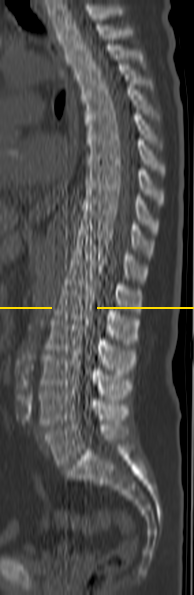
Sagittal CT along the spine; the yellow line, broken over the vertebra, marks the level of the next picture.
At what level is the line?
Level: L1.
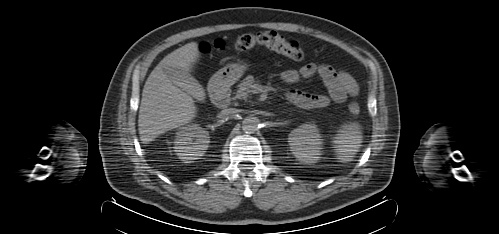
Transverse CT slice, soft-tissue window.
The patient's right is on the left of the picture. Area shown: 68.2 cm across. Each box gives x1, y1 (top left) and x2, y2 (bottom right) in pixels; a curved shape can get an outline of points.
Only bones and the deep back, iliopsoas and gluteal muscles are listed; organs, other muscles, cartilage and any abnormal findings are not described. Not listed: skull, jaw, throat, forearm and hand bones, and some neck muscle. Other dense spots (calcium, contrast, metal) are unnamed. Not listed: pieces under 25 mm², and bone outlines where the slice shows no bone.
[{"structure": "part of T12", "location": "x1=244 y1=183 x2=251 y2=196"}, {"structure": "L1 vertebra", "location": "x1=216 y1=135 x2=270 y2=181"}, {"structure": "left 10th rib", "location": "x1=360 y1=149 x2=369 y2=164"}, {"structure": "left 11th rib", "location": "x1=318 y1=180 x2=332 y2=187"}, {"structure": "left 12th rib", "location": "x1=285 y1=177 x2=294 y2=181"}, {"structure": "right 9th rib", "location": "x1=131 y1=103 x2=136 y2=109"}, {"structure": "right 10th rib", "location": "x1=134 y1=139 x2=140 y2=154"}, {"structure": "right 11th rib", "location": "x1=157 y1=174 x2=169 y2=183"}, {"structure": "right 12th rib", "location": "x1=195 y1=179 x2=205 y2=183"}, {"structure": "left deep back muscles", "location": "x1=254 y1=177 x2=308 y2=209"}, {"structure": "right deep back muscles", "location": "x1=185 y1=180 x2=241 y2=209"}, {"structure": "right psoas", "location": "x1=222 y1=155 x2=225 y2=162"}]